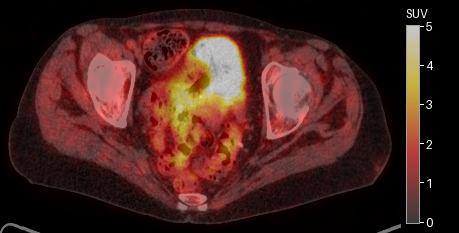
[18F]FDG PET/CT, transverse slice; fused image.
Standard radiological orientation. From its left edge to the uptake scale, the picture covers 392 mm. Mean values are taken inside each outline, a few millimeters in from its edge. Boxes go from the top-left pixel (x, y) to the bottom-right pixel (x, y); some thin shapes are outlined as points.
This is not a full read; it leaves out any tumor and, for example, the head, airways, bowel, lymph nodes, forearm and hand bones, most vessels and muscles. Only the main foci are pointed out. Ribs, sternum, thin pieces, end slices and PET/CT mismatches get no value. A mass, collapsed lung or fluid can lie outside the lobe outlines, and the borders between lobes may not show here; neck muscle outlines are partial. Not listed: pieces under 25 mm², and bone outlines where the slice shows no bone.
Pelvis.
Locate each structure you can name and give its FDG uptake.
The urinary bladder is at (201, 35) to (245, 115), peak above SUV 5, the top of the scale. Left external iliac or femoral artery: (271, 46) to (279, 54). Right external iliac or femoral artery at (126, 39) to (136, 48). The left external iliac or femoral vein is at (262, 54) to (270, 64). Right external iliac or femoral vein at (134, 48) to (142, 61). The left gluteus maximus is at outline (346, 132) (351, 134) (351, 144) (333, 161) (303, 168) (247, 195) (229, 198) (232, 186) (252, 172) (295, 149) (316, 145), SUVmean 0.7. Right gluteus maximus outline (43, 117) (87, 132) (133, 160) (161, 186) (167, 199) (158, 201) (139, 185) (113, 171) (76, 154) (58, 150) (43, 134): SUVmean 0.9. Left gluteus medius: (325, 95) to (353, 136). The right gluteus medius is at (35, 60) to (73, 124), SUVmean 1.1. The left gluteus minimus is at outline (334, 83) (339, 88) (338, 98) (327, 113) (316, 124) (312, 124) (312, 115) (322, 104) (326, 92), SUVmean 0.8. Right gluteus minimus outline (68, 59) (73, 62) (74, 73) (87, 92) (97, 116) (83, 110) (66, 87) (63, 65): SUVmean 1.2. Left iliopsoas, (278, 46) to (316, 65), SUVmean 0.9. Right iliopsoas (85, 31) to (130, 59): SUVmean 1.0. Left ilium and acetabulum, (261, 62) to (308, 138), SUVmean 1.1. Right ilium and acetabulum, (87, 53) to (134, 127), SUVmean 1.2. Sacrum, (178, 194) to (205, 210), SUVmean 1.3. The left femur is at (272, 73) to (312, 113), SUVmean 0.7.
There is increased uptake at (175, 96) to (183, 113) and (182, 90) to (193, 105) (brightest of these: peak SUV 4.5 in this picture).